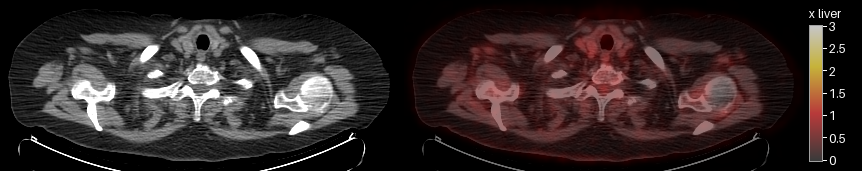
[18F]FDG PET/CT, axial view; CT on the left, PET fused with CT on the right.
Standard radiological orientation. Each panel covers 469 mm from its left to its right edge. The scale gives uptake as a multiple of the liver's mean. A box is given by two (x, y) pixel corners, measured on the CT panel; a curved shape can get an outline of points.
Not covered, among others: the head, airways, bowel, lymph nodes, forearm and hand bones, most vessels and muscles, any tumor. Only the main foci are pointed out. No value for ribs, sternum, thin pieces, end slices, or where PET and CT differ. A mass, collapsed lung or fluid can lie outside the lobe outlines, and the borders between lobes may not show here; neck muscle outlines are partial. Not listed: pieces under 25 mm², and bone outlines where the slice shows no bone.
Lower neck and top of the chest.
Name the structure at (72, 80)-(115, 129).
Right scapula, mean uptake 0.5 times the liver's.
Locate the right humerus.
At (72, 79)-(83, 87).
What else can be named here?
Left deep back muscles: (202, 100)-(221, 119); mean uptake 0.3 times the liver's
Left scapula: (274, 91)-(307, 111) and (290, 121)-(310, 133); mean uptake 0.4 times the liver's
Right clavicle: (140, 47)-(156, 62)
Right thyroid lobe: (182, 37)-(192, 52)
Right ribs: (148, 69)-(162, 78) and (144, 82)-(180, 97)
Left clavicle: (243, 48)-(261, 70)
Right deep back muscles: (170, 99)-(192, 117); mean uptake 0.4 times the liver's
Left rib: (216, 73)-(221, 78) and (236, 77)-(253, 88)
Left thyroid lobe: (212, 38)-(219, 48)
Left humerus: (299, 74)-(332, 112); mean uptake 0.2 times the liver's
Vertebrae (parts of two levels): (188, 68)-(216, 84) and (172, 86)-(192, 100) and outline (211, 90) (217, 91) (218, 96) (209, 97) (203, 101) (199, 108) (199, 119) (196, 121) (194, 119) (194, 102) (187, 93) (192, 92) (200, 96) and (222, 97)-(227, 103); mean uptake 0.6 times the liver's